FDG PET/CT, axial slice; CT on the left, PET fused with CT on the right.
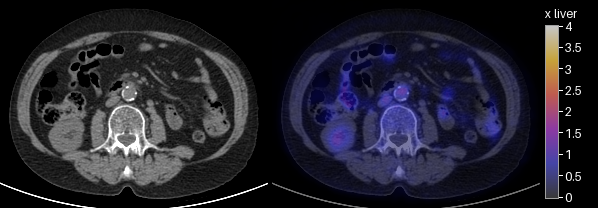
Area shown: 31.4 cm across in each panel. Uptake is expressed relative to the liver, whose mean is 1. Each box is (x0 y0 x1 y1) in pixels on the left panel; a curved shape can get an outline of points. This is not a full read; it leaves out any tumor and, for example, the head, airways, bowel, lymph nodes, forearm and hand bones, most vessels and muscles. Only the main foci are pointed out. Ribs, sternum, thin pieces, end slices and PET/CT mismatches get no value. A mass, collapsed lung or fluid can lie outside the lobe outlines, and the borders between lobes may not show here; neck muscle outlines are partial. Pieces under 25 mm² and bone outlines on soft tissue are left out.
Abdominal level.
Right kidney: (48 120 83 151). Aorta at (121 84 137 100). Inferior vena cava at (106 94 119 106). Left deep back muscles (133 153 178 183): mean uptake 0.2 times the liver's. The right deep back muscles are at (77 155 122 182), mean uptake 0.3 times the liver's. Left psoas (148 109 164 142): mean uptake 0.3 times the liver's. The right psoas is at (91 112 103 144), mean uptake 0.3 times the liver's. Vertebrae (parts of two levels) (93 105 157 155) and (124 167 130 175): mean uptake 0.7 times the liver's.